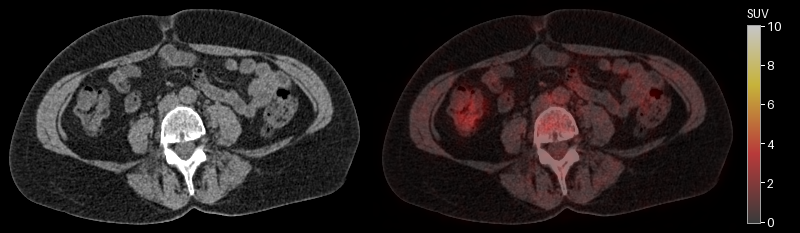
18F-FDG PET/CT, transverse slice; CT on the left, PET fused with CT on the right.
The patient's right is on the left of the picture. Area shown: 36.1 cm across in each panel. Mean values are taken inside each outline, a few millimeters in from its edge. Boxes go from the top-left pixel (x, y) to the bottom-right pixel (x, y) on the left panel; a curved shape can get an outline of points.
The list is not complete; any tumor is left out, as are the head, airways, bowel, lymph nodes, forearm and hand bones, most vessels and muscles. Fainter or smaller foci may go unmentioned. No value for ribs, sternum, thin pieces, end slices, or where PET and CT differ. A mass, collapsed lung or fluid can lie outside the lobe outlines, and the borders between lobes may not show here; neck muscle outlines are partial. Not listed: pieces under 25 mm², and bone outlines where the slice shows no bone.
Abdomen.
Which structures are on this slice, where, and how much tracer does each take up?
Structures:
- Aorta: (180, 86) to (196, 102); SUVmean 1.4
- Inferior vena cava: (158, 94) to (177, 110)
- Left deep back muscles: (197, 156) to (248, 201); SUVmean 0.7
- Right deep back muscles: (129, 165) to (183, 205); SUVmean 0.7
- Left psoas: (209, 105) to (239, 141); SUVmean 0.7
- Right psoas: (130, 116) to (152, 152); SUVmean 0.7
- Vertebra: (161, 108) to (205, 193); SUVmean 1.9